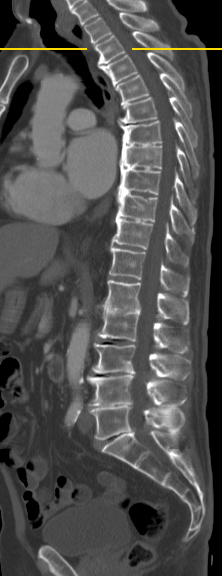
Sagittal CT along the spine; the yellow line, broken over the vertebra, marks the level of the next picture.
The line crosses the T3 vertebral body.
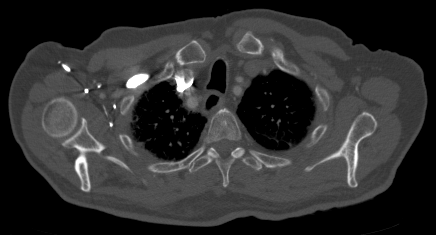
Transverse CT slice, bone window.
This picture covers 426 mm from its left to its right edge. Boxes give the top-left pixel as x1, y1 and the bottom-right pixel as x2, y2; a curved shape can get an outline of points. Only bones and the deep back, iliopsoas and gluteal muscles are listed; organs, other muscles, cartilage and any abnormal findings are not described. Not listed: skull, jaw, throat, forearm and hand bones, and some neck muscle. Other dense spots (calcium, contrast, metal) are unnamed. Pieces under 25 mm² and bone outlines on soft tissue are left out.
T3: x1=208 y1=109 x2=241 y2=142 and x1=215 y1=156 x2=239 y2=186. Part of T4: x1=189 y1=147 x2=217 y2=171 and x1=243 y1=156 x2=261 y2=169 and x1=231 y1=147 x2=244 y2=155. Left rib 1: x1=272 y1=50 x2=299 y2=74. Left rib 2: x1=315 y1=87 x2=328 y2=111. Left rib 3: x1=306 y1=126 x2=325 y2=146. Left rib 4: x1=248 y1=149 x2=288 y2=166. Right rib 1 at x1=155 y1=67 x2=168 y2=82. Right rib 2: x1=120 y1=96 x2=133 y2=114. Right rib 3: x1=120 y1=135 x2=137 y2=154. Right rib 4 at outline 205,140 207,142 205,150 187,167 167,172 152,171 149,168 158,163 181,161 199,149. Left clavicle: x1=237 y1=32 x2=264 y2=54. The right clavicle is at x1=172 y1=41 x2=205 y2=65. Right humerus: x1=42 y1=97 x2=80 y2=140. Left scapula at outline 363,112 372,115 376,127 358,145 357,184 353,187 347,184 346,164 342,159 325,161 306,171 307,166 338,149 353,121. The right scapula is at outline 81,117 89,132 104,144 101,155 115,155 119,162 119,165 97,155 91,156 89,191 80,187 74,170 78,152 60,142 74,132. Left paraspinal muscles: x1=231 y1=163 x2=257 y2=186. Right paraspinal muscles at x1=189 y1=164 x2=219 y2=186.